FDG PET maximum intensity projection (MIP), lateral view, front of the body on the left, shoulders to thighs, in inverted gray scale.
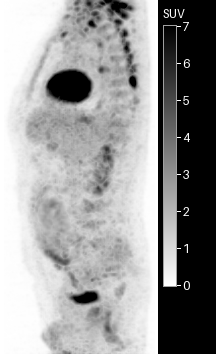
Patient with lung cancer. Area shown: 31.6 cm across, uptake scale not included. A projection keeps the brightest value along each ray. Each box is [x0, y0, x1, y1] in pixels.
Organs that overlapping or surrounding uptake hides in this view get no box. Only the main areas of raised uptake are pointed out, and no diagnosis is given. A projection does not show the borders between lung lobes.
Heart [38, 62, 104, 110]: peak above SUV 7, the top of the scale. Liver, [23, 105, 125, 171], projected value about SUV 2.3. Urinary bladder, [60, 287, 101, 309], peak above SUV 7, the top of the scale. Kidney region [87, 136, 118, 200]: peak SUV 5.7 in this picture.
There is a focus of increased uptake at the level of the chest (peak above SUV 7, the top of the scale), at [128, 74, 138, 91]. An area of increased uptake lies at the levels from the lower neck down to the chest, covering [82, 0, 138, 73]; peak above SUV 7, the top of the scale. There is a focus of increased uptake at the level of the chest (peak SUV 5.4 in this picture), at [60, 30, 68, 38]. There is a focus of increased uptake at the level of the lower neck or upper chest (peak SUV 3.7 in this picture), at [63, 13, 70, 20]. Focal uptake at the level of the chest, at [72, 27, 87, 39]: peak SUV 3.4 in this picture. There is a focus of increased uptake at the level of the chest (peak SUV 3.2 in this picture), at [132, 95, 139, 105].
Further areas of uptake project over the abdomen or pelvis at [48, 250, 69, 266] and [104, 325, 111, 333]; highest among them: peak SUV 5.0 in this picture.